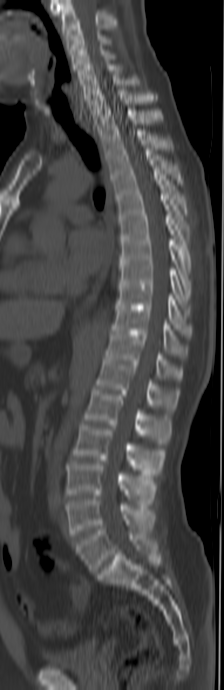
CT, curved sagittal reformat along the spine, bone window.
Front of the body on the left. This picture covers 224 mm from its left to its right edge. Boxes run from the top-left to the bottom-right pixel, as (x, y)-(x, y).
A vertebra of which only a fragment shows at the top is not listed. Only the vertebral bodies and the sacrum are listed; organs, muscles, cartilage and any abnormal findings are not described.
[{"structure": "C2", "location": "(61, 0)-(80, 34) (cut by the top edge)"}, {"structure": "C3", "location": "(67, 35)-(83, 49)"}, {"structure": "C4", "location": "(72, 50)-(88, 65)"}, {"structure": "C5", "location": "(79, 65)-(93, 81)"}, {"structure": "C6", "location": "(83, 80)-(99, 95)"}, {"structure": "C7", "location": "(89, 95)-(105, 114)"}, {"structure": "T1", "location": "(95, 114)-(114, 134)"}, {"structure": "T2", "location": "(102, 135)-(122, 154)"}, {"structure": "T3", "location": "(109, 155)-(129, 174)"}, {"structure": "T4", "location": "(114, 175)-(137, 194)"}, {"structure": "T5", "location": "(118, 195)-(143, 215)"}, {"structure": "T6", "location": "(121, 220)-(148, 239)"}, {"structure": "T7", "location": "(122, 240)-(150, 259)"}, {"structure": "T8", "location": "(120, 260)-(151, 284)"}, {"structure": "T9", "location": "(118, 285)-(151, 309)"}, {"structure": "T10", "location": "(113, 310)-(149, 334)"}, {"structure": "T11", "location": "(107, 335)-(143, 360)"}, {"structure": "T12", "location": "(98, 363)-(134, 390)"}, {"structure": "L1", "location": "(86, 393)-(122, 421)"}, {"structure": "L2", "location": "(76, 428)-(112, 456)"}, {"structure": "L3", "location": "(67, 465)-(102, 494)"}, {"structure": "L4", "location": "(68, 500)-(101, 530)"}, {"structure": "L5", "location": "(80, 530)-(114, 565)"}, {"structure": "sacrum and coccyx", "location": "(97, 550)-(189, 679)"}]